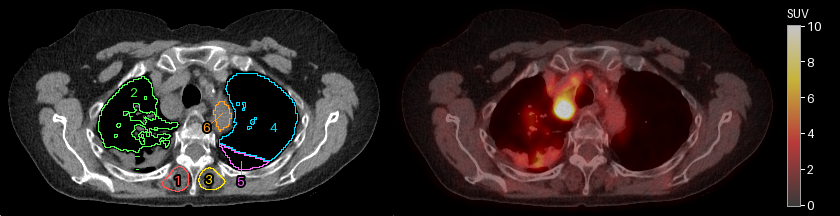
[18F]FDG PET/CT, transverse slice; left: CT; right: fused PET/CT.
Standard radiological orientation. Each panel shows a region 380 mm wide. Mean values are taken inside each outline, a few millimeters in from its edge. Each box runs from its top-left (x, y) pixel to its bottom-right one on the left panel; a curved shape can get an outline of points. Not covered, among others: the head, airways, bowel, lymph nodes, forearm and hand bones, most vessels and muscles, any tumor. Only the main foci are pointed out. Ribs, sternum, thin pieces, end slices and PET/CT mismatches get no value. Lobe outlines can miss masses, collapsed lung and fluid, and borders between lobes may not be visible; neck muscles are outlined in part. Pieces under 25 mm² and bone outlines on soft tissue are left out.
Chest.
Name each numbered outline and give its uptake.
1: right deep back muscles, SUVmean 1.2
2: right upper lobe, SUVmean 1.0
3: left deep back muscles, SUVmean 1.2
4: left upper lobe, SUVmean 0.7
5: left lower lobe
6: aorta
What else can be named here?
Left clavicle: (214, 55) to (227, 69)
Right clavicle: (156, 53) to (175, 71); SUVmean 1.0
Left scapula: outline (334, 112) (337, 112) (338, 116) (335, 121) (328, 125) (326, 138) (318, 150) (295, 167) (293, 180) (287, 181) (282, 178) (299, 161) (310, 155) (318, 147) (324, 138) (325, 123) (329, 115)
Right scapula: outline (55, 114) (66, 120) (65, 138) (69, 145) (89, 170) (108, 177) (112, 188) (98, 178) (93, 177) (81, 182) (73, 179) (82, 174) (83, 167) (67, 147) (62, 133) (63, 125) (53, 120)
Sternum: (173, 46) to (222, 63)
Vertebrae (parts of two levels): (181, 112) to (209, 136) and outline (186, 136) (206, 136) (213, 158) (197, 173) (194, 193) (190, 192) (192, 176) (189, 170) (176, 160) (181, 139); SUVmean 1.5
Right ribs: (118, 66) to (143, 87) and (90, 104) to (101, 118) and (87, 130) to (93, 142) and (92, 143) to (102, 157) and (108, 164) to (170, 181)
Left ribs: (289, 92) to (302, 108) and (302, 116) to (307, 128) and (294, 131) to (303, 147) and outline (287, 155) (281, 166) (263, 176) (228, 174) (224, 173) (219, 165) (221, 163) (233, 170) (251, 171) (265, 167)
There is a focus of increased uptake in the chest, right of the midline, next to the right upper lobe (peak above SUV 10, the top of the scale), at (159, 76) to (187, 120). A focus of increased uptake lies in the chest, right of the midline, next to the right upper lobe, at (140, 152) to (149, 167); peak SUV 5.3 in this picture. Focal uptake in the chest, right of the midline, next to the right upper lobe, at (154, 86) to (158, 91): peak SUV 4.9 in this picture.